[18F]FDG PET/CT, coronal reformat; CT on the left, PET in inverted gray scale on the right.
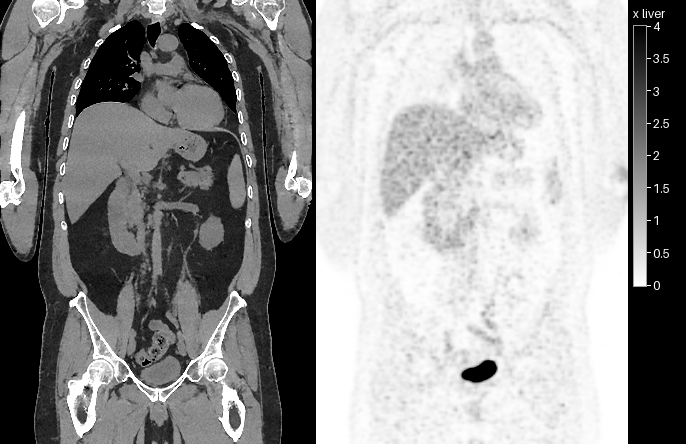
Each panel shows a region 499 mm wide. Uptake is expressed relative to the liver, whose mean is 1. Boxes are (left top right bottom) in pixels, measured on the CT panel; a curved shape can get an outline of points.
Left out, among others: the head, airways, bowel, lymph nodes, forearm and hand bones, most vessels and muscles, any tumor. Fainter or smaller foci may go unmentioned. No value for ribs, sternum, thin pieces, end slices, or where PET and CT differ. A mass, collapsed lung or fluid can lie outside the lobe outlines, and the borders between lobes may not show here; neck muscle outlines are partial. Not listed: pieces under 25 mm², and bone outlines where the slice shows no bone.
The plane lies in the middle of the trunk.
Urinary bladder (140 356 179 383): peak above 4 times the liver's mean, the top of the scale. Left kidney at (199 215 223 248). Liver, (63 101 190 222), here 1.0 times the whole liver's mean. Right lower lobe at outline 98,95 117,95 127,99 95,100 92,103 86,104 78,113 76,112 77,105 81,101. Right middle lobe, (77 74 139 104), mean uptake 0.2 times the liver's. Left upper lobe, (179 23 235 112), mean uptake 0.2 times the liver's. Right upper lobe (86 19 143 74): mean uptake 0.2 times the liver's. Pancreas, (123 185 142 223) and (182 171 211 188), mean uptake 0.5 times the liver's. The spleen is at (227 154 245 207), mean uptake 0.6 times the liver's. Stomach (172 133 206 160): mean uptake 0.6 times the liver's; in or next to it: peak uptake 2.2 times the liver's mean. Myocardium, outline 190,83 206,84 217,91 224,108 223,118 217,125 208,129 190,129 176,122 174,111 185,123 194,125 210,123 218,114 218,104 209,90 203,88 182,89 183,85, mean uptake 0.5 times the liver's. Left atrium: (155 80 166 90). The right atrium is at (141 93 168 118), mean uptake 0.8 times the liver's. Left ventricle (172 89 217 124): mean uptake 0.8 times the liver's. The aorta is at (152 225 160 272) and (158 35 178 50), mean uptake 0.7 times the liver's. Left iliac artery at (177 331 182 339). The right iliac artery is at (129 330 135 339). The right common iliac artery is at (153 276 156 283). Left external iliac vein: (177 340 185 355). Right iliac vein: (127 340 135 354). Inferior vena cava at (138 210 141 218) and (138 221 143 229). The portal and splenic vein is at (119 159 139 178) and outline 207,168 210,168 210,170 204,170 203,172 185,173 181,177 177,177 179,171 182,169 185,171. The pulmonary artery is at (151 55 182 74), mean uptake 0.9 times the liver's. Left gluteus medius (235 309 254 368): mean uptake 0.3 times the liver's. Right gluteus medius, (57 314 78 379), mean uptake 0.2 times the liver's. Left gluteus minimus (224 320 241 369): mean uptake 0.3 times the liver's. The right gluteus minimus is at (77 314 89 362), mean uptake 0.2 times the liver's. The left iliopsoas is at (178 285 228 355), mean uptake 0.2 times the liver's. The right iliopsoas is at (88 289 131 354), mean uptake 0.2 times the liver's. Left ilium, acetabulum and pubic bone, outline 233,290 239,296 242,296 245,305 235,311 225,326 220,345 221,355 209,360 198,379 184,378 164,402 160,400 159,388 167,386 178,379 190,361 203,352 216,326 224,317 229,305 230,294, mean uptake 0.4 times the liver's. Right ilium, acetabulum and pubic bone outline 79,291 84,294 90,318 109,348 125,361 136,379 157,390 155,400 147,397 131,378 119,382 115,378 112,369 106,363 93,358 93,341 91,340 87,323 76,306 72,305 71,307 69,304 69,300 73,299: mean uptake 0.3 times the liver's. Left femur (204 358 244 442): mean uptake 0.3 times the liver's. Right femur (66 360 112 435): mean uptake 0.3 times the liver's. Left humerus, (253 0 284 29) and (285 131 296 189), mean uptake 0.2 times the liver's. Right humerus (10 105 25 198) and (32 0 59 27): mean uptake 0.2 times the liver's. The left scapula is at (232 0 252 4) and (252 11 254 14). The right scapula is at (57 0 83 22), mean uptake 0.4 times the liver's. The vertebra is at (141 0 165 13), mean uptake 0.5 times the liver's. The right ribs are at (110 25 119 30) and (94 39 102 45) and (84 59 89 68) and (75 80 81 88) and (70 95 75 105) and (68 115 72 127) and (63 138 67 149) and (60 164 64 174) and (59 194 62 203) and (61 221 65 229). Left ribs: (191 23 203 28) and (210 36 217 43) and (224 54 231 62) and (232 71 237 79) and (236 89 240 99) and (238 111 242 123) and (241 134 246 144) and (246 156 250 167) and (249 186 251 198) and (246 219 250 227).